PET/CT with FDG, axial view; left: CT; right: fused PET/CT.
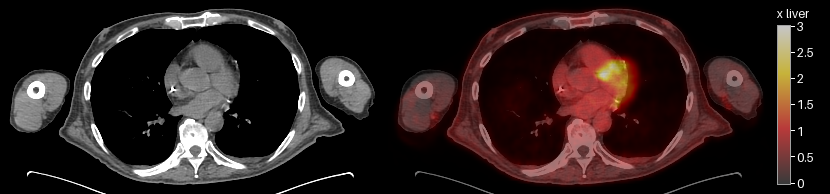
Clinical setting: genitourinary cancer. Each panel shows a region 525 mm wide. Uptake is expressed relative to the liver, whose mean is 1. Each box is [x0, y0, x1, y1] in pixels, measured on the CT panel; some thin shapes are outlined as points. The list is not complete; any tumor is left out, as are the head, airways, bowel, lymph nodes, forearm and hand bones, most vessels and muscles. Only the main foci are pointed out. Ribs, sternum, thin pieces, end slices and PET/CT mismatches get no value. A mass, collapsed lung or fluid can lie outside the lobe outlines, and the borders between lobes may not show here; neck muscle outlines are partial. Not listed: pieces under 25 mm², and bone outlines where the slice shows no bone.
The slice passes through the chest.
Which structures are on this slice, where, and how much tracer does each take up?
[{"structure": "left lower lobe", "location": "[215, 88, 297, 159]", "uptake": "mean uptake 0.2 times the liver's"}, {"structure": "right lower lobe", "location": "[91, 94, 179, 165]", "uptake": "mean uptake 0.2 times the liver's"}, {"structure": "right middle lobe", "location": "[91, 39, 178, 107]", "uptake": "mean uptake 0.2 times the liver's"}, {"structure": "left upper lobe", "location": "[194, 25, 296, 103]", "uptake": "mean uptake 0.2 times the liver's"}, {"structure": "right upper lobe", "location": "[128, 29, 194, 51]", "uptake": "mean uptake 0.1 times the liver's"}, {"structure": "myocardium", "location": "[210, 63, 240, 96]", "uptake": "mean uptake 2.0 times the liver's"}, {"structure": "left atrium", "location": "[177, 87, 222, 114]", "uptake": "mean uptake 1.0 times the liver's"}, {"structure": "right atrium", "location": "[162, 62, 180, 94]", "uptake": "mean uptake 0.8 times the liver's"}, {"structure": "left ventricle", "location": "[209, 78, 221, 91]"}, {"structure": "right ventricle", "location": "[189, 44, 225, 71]", "uptake": "mean uptake 0.9 times the liver's"}, {"structure": "aorta", "location": "[179, 68, 204, 90] and [204, 112, 222, 131]", "uptake": "mean uptake 0.9 times the liver's"}, {"structure": "left deep back muscles", "location": "[199, 162, 229, 175]", "uptake": "mean uptake 0.4 times the liver's"}, {"structure": "right deep back muscles", "location": "[167, 163, 193, 177]", "uptake": "mean uptake 0.5 times the liver's"}, {"structure": "left humerus", "location": "[338, 70, 354, 86]", "uptake": "mean uptake 0.3 times the liver's"}, {"structure": "right humerus", "location": "[27, 81, 44, 98]", "uptake": "mean uptake 0.4 times the liver's"}, {"structure": "sternum", "location": "[180, 15, 205, 27]"}, {"structure": "vertebrae (parts of two levels)", "location": "[175, 123, 206, 165] and [189, 158, 204, 172]", "uptake": "mean uptake 0.7 times the liver's"}, {"structure": "right ribs", "location": "[117, 28, 137, 41] and [92, 52, 103, 66] and [84, 82, 90, 100] and [92, 125, 107, 152] and outline 179,143 183,150 171,167 150,175 141,175 135,171 150,170 160,165 171,156"}, {"structure": "left ribs", "location": "[250, 20, 273, 34] and [292, 54, 300, 73] and [298, 92, 305, 111] and outline 291,131 294,131 293,136 287,145 275,157 268,161 273,157 280,144 and outline 209,141 221,155 242,165 242,168 234,168 233,166 217,162 206,149"}]